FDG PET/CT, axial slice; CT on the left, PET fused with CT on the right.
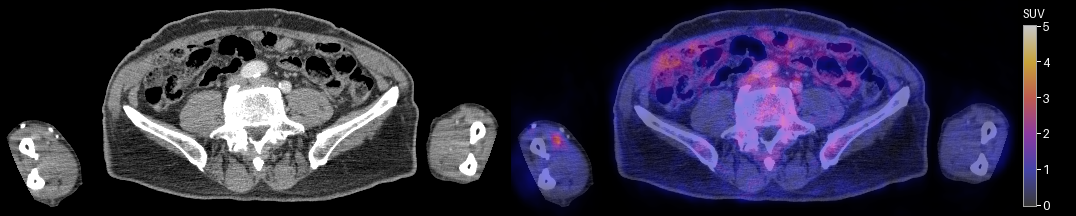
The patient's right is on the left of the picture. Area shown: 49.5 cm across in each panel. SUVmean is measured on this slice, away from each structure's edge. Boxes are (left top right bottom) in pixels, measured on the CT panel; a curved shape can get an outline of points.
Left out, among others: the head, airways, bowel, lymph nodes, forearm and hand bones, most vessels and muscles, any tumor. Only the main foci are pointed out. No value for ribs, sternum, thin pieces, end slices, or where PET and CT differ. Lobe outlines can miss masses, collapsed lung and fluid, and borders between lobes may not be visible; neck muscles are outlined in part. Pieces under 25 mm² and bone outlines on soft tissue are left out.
Level of the iliac crests.
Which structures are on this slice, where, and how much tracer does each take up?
Structures:
Left common iliac artery: (278 80 291 91)
Right common iliac artery: (241 62 266 78); SUVmean 1.9
Left common iliac vein: (252 77 274 85)
Right common iliac vein: (227 76 246 87)
Left deep back muscles: (267 149 306 187); SUVmean 0.8
Right deep back muscles: (210 151 254 188); SUVmean 0.9
Left gluteus medius: outline 381,116 385,116 385,122 371,139 336,155 335,149 341,142; SUVmean 0.5
Right gluteus medius: (147 134 178 153)
Left psoas: (286 88 329 124); SUVmean 0.9
Left iliacus: (336 111 359 122)
Right psoas: (181 91 222 133); SUVmean 0.8
Left ilium: outline 395,86 397,98 394,105 341,139 323,164 312,167 310,149 321,132 362,116; SUVmean 1.3
Right ilium: outline 124,106 202,146 205,153 202,170 180,148 136,125; SUVmean 1.1
Vertebrae (parts of two levels): (210 86 303 150) and (270 137 275 142) and (233 139 246 150) and (253 157 263 170); SUVmean 1.7